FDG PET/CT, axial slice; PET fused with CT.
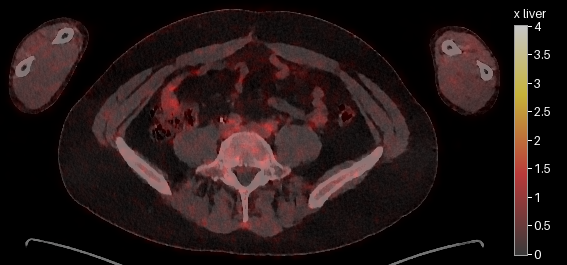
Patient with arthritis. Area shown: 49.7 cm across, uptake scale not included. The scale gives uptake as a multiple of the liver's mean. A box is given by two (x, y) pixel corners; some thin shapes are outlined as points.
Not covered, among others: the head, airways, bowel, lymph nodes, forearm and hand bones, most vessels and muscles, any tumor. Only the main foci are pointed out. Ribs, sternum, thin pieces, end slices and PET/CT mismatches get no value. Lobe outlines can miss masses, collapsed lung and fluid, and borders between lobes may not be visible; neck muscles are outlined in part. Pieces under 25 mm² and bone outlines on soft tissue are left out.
Level of the iliac crests.
Left iliac artery: (264, 119)-(277, 130). The right iliac artery is at (226, 113)-(242, 126). The left iliac vein is at (237, 122)-(270, 136). Right common iliac vein: (220, 123)-(231, 135). Left deep back muscles (252, 191)-(303, 233): mean uptake 0.3 times the liver's. Right deep back muscles (174, 185)-(239, 230): mean uptake 0.3 times the liver's. Left psoas, (275, 125)-(317, 162), mean uptake 0.2 times the liver's. Right psoas (174, 127)-(219, 162): mean uptake 0.2 times the liver's. Left ilium, outline (379, 144) (384, 144) (384, 151) (377, 163) (336, 187) (320, 206) (307, 209) (305, 199) (313, 187) (360, 161), mean uptake 0.5 times the liver's. Right ilium, outline (113, 133) (119, 133) (136, 155) (165, 176) (171, 185) (172, 197) (156, 191) (121, 157) (113, 143), mean uptake 0.5 times the liver's. The vertebra is at outline (238, 133) (252, 133) (263, 139) (275, 160) (289, 170) (280, 178) (270, 178) (248, 196) (246, 221) (242, 221) (241, 198) (234, 187) (220, 178) (196, 172) (201, 165) (214, 161) (222, 144), mean uptake 0.6 times the liver's.